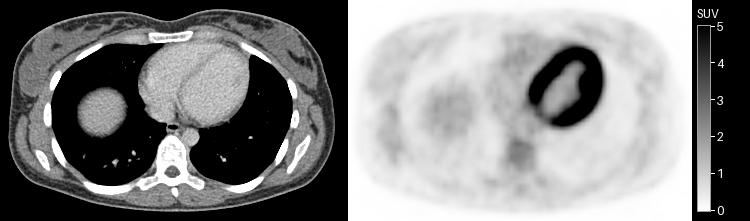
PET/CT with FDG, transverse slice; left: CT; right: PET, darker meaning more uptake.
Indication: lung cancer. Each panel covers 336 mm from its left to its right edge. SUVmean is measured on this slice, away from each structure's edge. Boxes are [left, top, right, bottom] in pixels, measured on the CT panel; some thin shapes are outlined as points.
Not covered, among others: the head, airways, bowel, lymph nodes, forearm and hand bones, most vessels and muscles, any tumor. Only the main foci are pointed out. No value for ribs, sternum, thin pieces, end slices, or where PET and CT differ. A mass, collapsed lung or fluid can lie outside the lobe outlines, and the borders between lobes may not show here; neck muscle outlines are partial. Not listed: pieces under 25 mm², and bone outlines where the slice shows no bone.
Lower chest and upper abdomen.
Anatomy and uptake:
- Liver: [83, 93, 119, 129]
- Lower lobe of the left lung: [191, 85, 291, 182]; mean SUV 0.6
- Lower lobe of the right lung: [52, 86, 165, 184]; mean SUV 0.7
- Middle lobe of the right lung: [57, 43, 160, 93]; mean SUV 0.5
- Upper lobe of the left lung: [252, 56, 290, 101]
- Heart muscle: outline 226,50 247,60 250,84 234,112 219,121 206,121 203,116 223,110 237,95 243,79 240,63 231,56 220,59 190,86 187,96 181,92 181,85 203,60; above the display maximum of SUV 5
- Left atrium: [183, 99, 202, 116]
- Right atrium: [138, 68, 179, 118]; mean SUV 1.3
- Left ventricle: [186, 57, 242, 115]; mean SUV 2.7
- Right ventricle: [152, 39, 228, 87]; mean SUV 1.7
- Aorta: [181, 128, 199, 146]; mean SUV 1.1
- IVC: [151, 111, 173, 121]
- Left paraspinal muscles: [180, 185, 217, 202]; mean SUV 0.9
- Right paraspinal muscles: [134, 185, 171, 202]; mean SUV 0.8
- Left scapula: [288, 137, 309, 172]
- Right scapula: [36, 151, 48, 168]
- Sternum: [150, 31, 191, 42]
- Vertebrae (parts of two levels): [140, 136, 203, 189] and [172, 188, 176, 195]; mean SUV 2.2
- Right ribs: [77, 45, 100, 59] and [51, 73, 60, 89] and [44, 105, 50, 125] and [52, 140, 65, 167] and outline 143,178 145,179 140,186 134,185 131,189 116,193 95,192 86,186 86,183 91,183 100,187 122,187 123,185 134,184
- Left ribs: [243, 45, 270, 62] and [288, 80, 296, 98] and [291, 111, 297, 127] and [275, 140, 287, 164] and [226, 177, 262, 192]